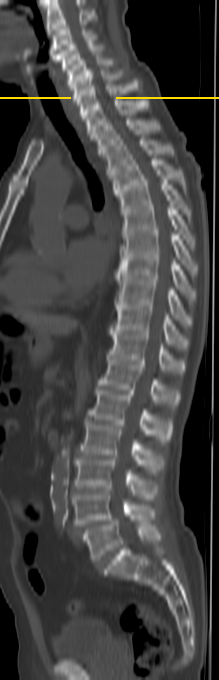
Sagittal CT along the spine; the yellow line, broken over the vertebra, marks the level of the next picture.
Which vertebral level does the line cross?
The line runs through the body of C7.
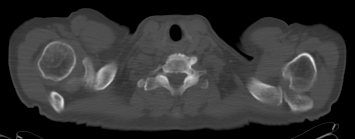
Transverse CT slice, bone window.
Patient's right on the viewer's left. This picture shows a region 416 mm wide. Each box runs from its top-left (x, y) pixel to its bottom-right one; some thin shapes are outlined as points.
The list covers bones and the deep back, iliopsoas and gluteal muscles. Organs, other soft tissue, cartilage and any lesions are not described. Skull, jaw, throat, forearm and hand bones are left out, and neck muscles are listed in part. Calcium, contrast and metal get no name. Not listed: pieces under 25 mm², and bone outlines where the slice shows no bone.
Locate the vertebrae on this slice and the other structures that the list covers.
The C7 vertebra is at outline (171, 58) (184, 59) (194, 70) (205, 71) (181, 94) (173, 95) (161, 82) (168, 82) (177, 89) (182, 85) (186, 73) (165, 73) (162, 68) (151, 72). Part of T1 at (144, 75) to (167, 90) and (201, 80) to (207, 87). Right 1st rib at (137, 79) to (143, 87). Left clavicle at (249, 78) to (282, 103). Right clavicle: (82, 64) to (114, 91). Left humerus: (283, 52) to (316, 93). Right humerus at (37, 41) to (76, 81). The left scapula is at (282, 85) to (311, 110). The right scapula is at outline (85, 58) (91, 63) (95, 71) (94, 74) (81, 86) (71, 87) (67, 85) (64, 82) (67, 78) (73, 75) (80, 77) (85, 73) (83, 63) and (48, 90) to (63, 111). The left deep back muscles (part) are at (182, 88) to (203, 112). Right deep back muscles (part) at (147, 89) to (170, 112).